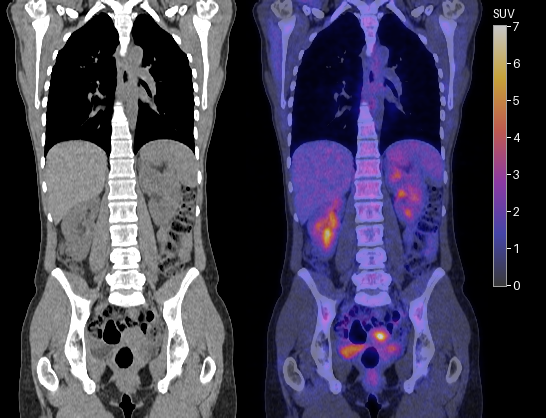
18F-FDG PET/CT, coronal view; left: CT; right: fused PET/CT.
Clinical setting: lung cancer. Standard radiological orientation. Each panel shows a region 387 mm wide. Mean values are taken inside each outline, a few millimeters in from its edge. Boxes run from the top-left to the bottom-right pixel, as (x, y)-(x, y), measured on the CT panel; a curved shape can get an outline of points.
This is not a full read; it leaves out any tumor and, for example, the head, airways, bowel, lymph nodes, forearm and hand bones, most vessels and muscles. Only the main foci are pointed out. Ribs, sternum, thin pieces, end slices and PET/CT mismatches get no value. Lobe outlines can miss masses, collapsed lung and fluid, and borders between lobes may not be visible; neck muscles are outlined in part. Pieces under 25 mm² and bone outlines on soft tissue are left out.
The plane lies in the middle of the trunk.
| Structure | Location | Uptake |
|---|---|---|
| left kidney | (141, 172)-(180, 224) | SUVmean 2.4 |
| right kidney | (60, 201)-(96, 258) | SUVmean 2.9 |
| liver | (45, 142)-(105, 222) | SUVmean 1.8 |
| left lower lobe | (134, 86)-(194, 153) | SUVmean 0.5 |
| right lower lobe | (44, 66)-(114, 155) | SUVmean 0.5 |
| left upper lobe | (132, 15)-(192, 93) | SUVmean 0.4 |
| right upper lobe | (51, 13)-(118, 80) | SUVmean 0.4 |
| spleen | (156, 141)-(196, 186) | SUVmean 1.8 |
| stomach | (140, 142)-(163, 164) | SUVmean 2.3 |
| aorta | (126, 47)-(142, 130) | SUVmean 1.3 |
| pulmonary artery | outline (139, 69) (145, 69) (149, 73) (149, 76) (154, 81) (154, 89) (150, 85) (148, 79) (140, 74) | - |
| left gluteus maximus | (200, 396)-(212, 417) and (211, 326)-(221, 355) | - |
| right gluteus maximus | (31, 332)-(36, 346) | - |
| left gluteus medius | (183, 276)-(218, 355) | SUVmean 0.6 |
| right gluteus medius | (32, 276)-(65, 357) | SUVmean 0.5 |
| left gluteus minimus | (185, 322)-(195, 346) | - |
| right gluteus minimus | outline (67, 311) (70, 315) (70, 321) (67, 324) (65, 338) (59, 350) (56, 351) (64, 331) (64, 319) | - |
| left psoas | (136, 189)-(157, 278) | SUVmean 0.8 |
| left iliacus | (160, 274)-(182, 295) | SUVmean 1.0 |
| right psoas | (90, 193)-(107, 275) | SUVmean 0.8 |
| right iliopsoas | (67, 272)-(92, 295) | SUVmean 0.9 |
| left ilium, acetabulum and ischium | outline (190, 268) (196, 268) (198, 273) (187, 285) (182, 294) (179, 307) (180, 327) (184, 334) (187, 350) (180, 366) (180, 374) (173, 376) (168, 381) (166, 391) (161, 393) (157, 387) (157, 382) (167, 374) (167, 341) (169, 340) (169, 326) (163, 316) (164, 302) (179, 290) (181, 281) | SUVmean 1.3 |
| right ilium, acetabulum and ischium | outline (54, 268) (61, 270) (75, 294) (88, 300) (88, 316) (82, 331) (86, 376) (94, 384) (94, 389) (91, 393) (85, 391) (83, 382) (71, 372) (71, 364) (65, 353) (65, 345) (71, 325) (71, 311) (73, 309) (71, 308) (71, 300) (59, 279) (52, 275) | SUVmean 1.3 |
| sacrum | (108, 291)-(144, 306) | SUVmean 1.8 |
| left clavicle | (166, 6)-(177, 16) | - |
| right clavicle | (66, 7)-(76, 18) | - |
| left femur | (200, 356)-(214, 383) | SUVmean 0.3 |
| right femur | (37, 358)-(57, 393) | SUVmean 0.4 |
| left humerus | (196, 0)-(217, 20) | SUVmean 0.5 |
| right humerus | (25, 0)-(46, 18) | SUVmean 0.3 |
| left scapula | outline (194, 13) (199, 19) (209, 21) (206, 37) (208, 68) (205, 108) (202, 108) (201, 104) (203, 91) (202, 49) (200, 37) (192, 21) and (178, 6)-(185, 14) | SUVmean 1.4 |
| right scapula | outline (46, 13) (48, 15) (48, 23) (41, 37) (37, 67) (37, 98) (39, 104) (36, 108) (36, 45) (32, 21) (33, 19) (43, 19) and (57, 6)-(63, 14) | SUVmean 1.4 |
| vertebrae (parts of 13 levels) | (101, 0)-(141, 14) and (114, 15)-(131, 27) and (118, 28)-(130, 40) and (120, 41)-(128, 51) and (111, 107)-(125, 121) and (111, 122)-(130, 138) and (110, 141)-(133, 156) and (108, 159)-(133, 177) and (108, 180)-(135, 198) and (108, 202)-(136, 220) and (110, 225)-(135, 245) and (110, 247)-(139, 267) and (106, 270)-(144, 290) | SUVmean 2.1 |
| right ribs | (86, 2)-(103, 20) and (110, 13)-(112, 18) and (63, 34)-(70, 40) and (53, 51)-(56, 59) and (47, 67)-(51, 74) and (44, 82)-(48, 89) and (42, 97)-(46, 106) and (42, 114)-(45, 125) and (42, 133)-(44, 145) and (40, 156)-(43, 166) and (42, 182)-(45, 190) and (47, 214)-(51, 220) | - |
| left ribs | (141, 0)-(158, 20) and (132, 13)-(135, 18) and (172, 34)-(180, 44) and (187, 54)-(191, 61) and (192, 69)-(195, 78) and (193, 82)-(196, 91) and (194, 97)-(198, 106) and (194, 111)-(198, 119) and (193, 127)-(196, 138) and (195, 146)-(198, 156) and (197, 172)-(199, 181) and (196, 206)-(198, 215) | - |
On PET there is increased uptake at (152, 191)-(157, 196) and (160, 210)-(163, 215), in or next to the left kidney (brightest of these: peak SUV 4.9 in this picture). Increased uptake in or close to the right kidney lies at (70, 223)-(74, 228) and (76, 212)-(89, 246); highest among them: peak SUV 6.7 in this picture.
Further areas of uptake in the abdomen or pelvis: (95, 345)-(115, 357) and (128, 332)-(139, 340); highest among them: peak above SUV 7, the top of the scale.